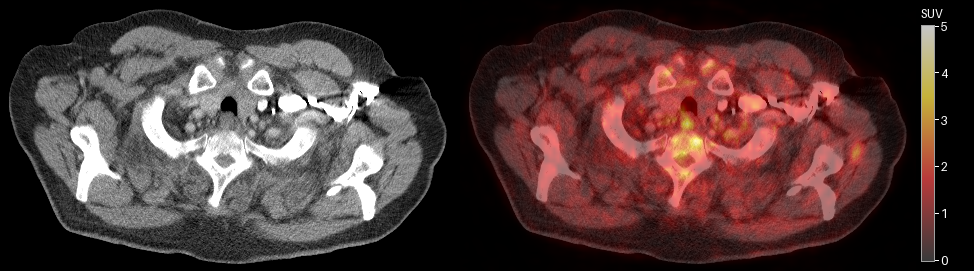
[18F]FDG PET/CT, transverse slice; left: CT; right: fused PET/CT.
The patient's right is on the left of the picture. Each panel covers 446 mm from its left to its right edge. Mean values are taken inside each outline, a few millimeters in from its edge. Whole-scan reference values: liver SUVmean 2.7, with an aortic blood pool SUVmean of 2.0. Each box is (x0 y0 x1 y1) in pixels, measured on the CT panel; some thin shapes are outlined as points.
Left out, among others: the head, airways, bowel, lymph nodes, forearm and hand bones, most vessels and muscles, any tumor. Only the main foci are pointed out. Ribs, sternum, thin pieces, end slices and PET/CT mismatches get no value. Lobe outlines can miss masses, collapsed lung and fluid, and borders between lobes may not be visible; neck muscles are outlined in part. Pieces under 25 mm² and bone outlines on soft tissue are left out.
Level of the thoracic inlet.
Left thyroid lobe, (228 83 255 120), SUVmean 1.3, below the liver. Right thyroid lobe (200 85 227 115): SUVmean 1.6, below the liver. Left deep back muscles (226 177 256 210): SUVmean 1.4. Right deep back muscles, (180 169 210 203), SUVmean 1.1. Left clavicle, (248 70 273 95), SUVmean 1.5. Right clavicle, (189 65 215 92), SUVmean 2.0. The left scapula is at (327 144 383 219), SUVmean 1.0. The right scapula is at (70 125 118 200), SUVmean 1.3. Vertebra (194 135 253 205): SUVmean 2.3. Right rib at outline 155,98 164,101 161,125 168,137 183,145 205,136 205,144 176,157 169,156 155,145 143,126 143,117. Left rib: outline 314,116 319,121 319,129 310,146 299,156 277,158 271,162 271,157 264,159 248,149 248,141 266,150 277,151 300,129 307,129.